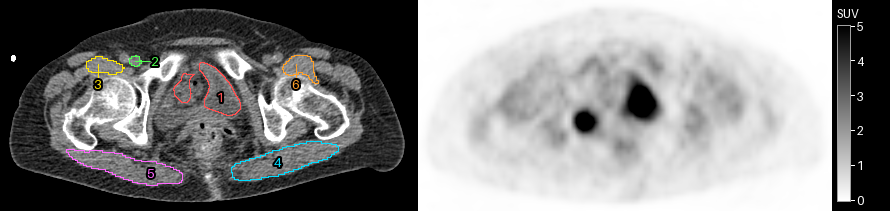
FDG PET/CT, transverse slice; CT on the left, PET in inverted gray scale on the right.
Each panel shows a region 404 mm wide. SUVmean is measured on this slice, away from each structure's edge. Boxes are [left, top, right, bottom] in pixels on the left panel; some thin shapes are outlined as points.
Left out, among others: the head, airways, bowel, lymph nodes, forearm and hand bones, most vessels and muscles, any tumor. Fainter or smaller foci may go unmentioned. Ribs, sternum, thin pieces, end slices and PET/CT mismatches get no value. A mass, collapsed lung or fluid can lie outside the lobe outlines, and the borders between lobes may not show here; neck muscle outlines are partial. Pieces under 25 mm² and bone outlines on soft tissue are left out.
Pelvis.
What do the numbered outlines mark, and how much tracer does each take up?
1: urinary bladder, peak above SUV 5, the top of the scale
2: right femoral vein
3: right iliopsoas, SUVmean 1.0
4: left gluteus maximus, SUVmean 0.7
5: right gluteus maximus, SUVmean 0.7
6: left iliopsoas, SUVmean 1.0
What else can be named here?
Left femoral artery: [274, 52, 282, 62]
Right femoral artery: [120, 53, 128, 62]
Left femoral vein: [262, 53, 273, 65]
Left acetabulum and ischium: [258, 93, 291, 142]; SUVmean 1.9
Left pubic bone: [215, 49, 250, 79]; SUVmean 2.1
Right acetabulum, superior pubic ramus and ischium: outline 172,53 182,53 184,59 170,79 154,79 148,84 147,140 138,145 114,124 142,103 142,92 134,85 134,78; SUVmean 1.8
Left femur: [274, 76, 349, 139]; SUVmean 1.2
Right femur: [63, 77, 135, 149]; SUVmean 1.4
On PET there is increased uptake at [208, 82, 238, 118], in or next to the urinary bladder (peak above SUV 5, the top of the scale).
There is increased uptake outside the named organs at [157, 111, 178, 131] (peak above SUV 5, the top of the scale).